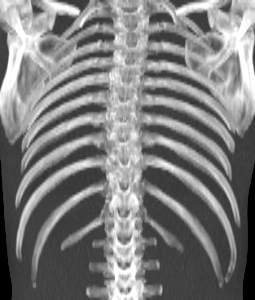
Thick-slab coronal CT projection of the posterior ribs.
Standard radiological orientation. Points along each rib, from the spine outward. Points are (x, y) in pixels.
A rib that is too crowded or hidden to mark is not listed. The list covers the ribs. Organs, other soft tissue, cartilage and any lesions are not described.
Right 1st rib: (99, 4) (79, 17)
Left 1st rib: (180, 22)
Right 2nd rib: (100, 13)
Left 2nd rib: (201, 32)
Right 3rd rib: (101, 28) (81, 35)
Left 3rd rib: (160, 26) (181, 31)
Right 4th rib: (101, 46) (81, 51)
Left 4th rib: (160, 46) (180, 51)
Right 5th rib: (100, 62) (78, 68)
Left 5th rib: (158, 65) (178, 69)
Right 6th rib: (98, 78) (75, 85) (53, 96)
Left 6th rib: (155, 82) (176, 85) (195, 93)
Right 7th rib: (95, 97) (73, 104) (52, 115)
Left 7th rib: (153, 99) (173, 104) (194, 112)
Right 8th rib: (93, 119) (73, 123) (52, 135)
Left 8th rib: (152, 118) (173, 125) (194, 135)
Right 9th rib: (94, 138) (73, 145) (53, 157)
Left 9th rib: (152, 139) (173, 145) (195, 158)
Right 10th rib: (95, 161) (74, 168) (53, 181)
Left 10th rib: (153, 160) (174, 170) (194, 184)
Right 11th rib: (94, 189) (73, 200) (52, 219)
Left 11th rib: (153, 190) (173, 204) (194, 224)
Right 12th rib: (94, 223) (73, 238)
Left 12th rib: (152, 222) (173, 240)